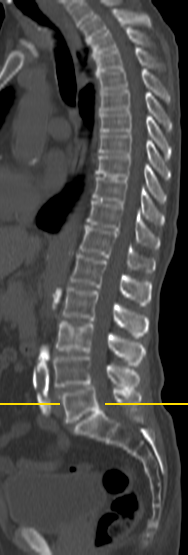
The yellow line on this side view shows where the following axial slice lies.
Level: L5.
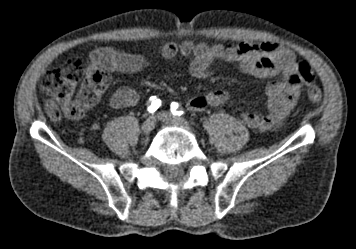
Transverse CT slice, soft-tissue window.
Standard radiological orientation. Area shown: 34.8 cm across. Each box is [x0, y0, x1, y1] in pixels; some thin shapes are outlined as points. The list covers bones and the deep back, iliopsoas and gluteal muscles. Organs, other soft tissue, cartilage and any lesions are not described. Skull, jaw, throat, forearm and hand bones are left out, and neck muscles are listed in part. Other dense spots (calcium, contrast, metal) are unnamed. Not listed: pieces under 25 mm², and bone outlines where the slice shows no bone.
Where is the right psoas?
At [104, 116, 138, 152].
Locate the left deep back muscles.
At [182, 190, 212, 223].
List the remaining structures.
Right ilium: outline 36,120 44,123 58,143 79,160 100,166 112,164 130,200 124,220 109,206 105,189 95,176 31,136 31,124
L5 vertebra: [146, 128, 204, 163] and [143, 174, 165, 188] and [185, 174, 204, 188] and [171, 186, 176, 205]
Left ilium: outline 306,124 313,128 313,142 298,146 251,174 237,190 233,206 218,219 215,214 217,187 234,163 247,163 273,154
Right gluteus medius: outline 36,142 41,142 96,179 104,197 77,188 50,171 34,149
Sacrum: [119, 163, 151, 180] and [211, 163, 227, 177]
Left gluteus medius: [239, 149, 306, 200]
Left psoas: [204, 113, 246, 151]
Right deep back muscles: [131, 190, 167, 223]
Right iliacus: [62, 144, 106, 162]
Right gluteus maximus: [88, 203, 107, 214]
Left iliacus: [236, 147, 270, 160]